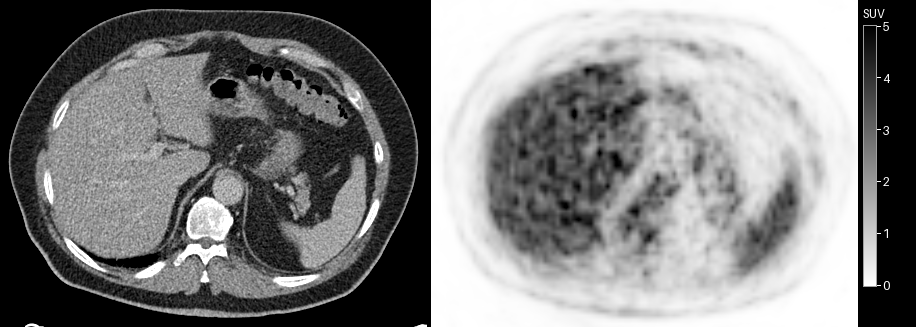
FDG PET/CT, transverse slice; left: CT; right: PET, darker meaning more uptake.
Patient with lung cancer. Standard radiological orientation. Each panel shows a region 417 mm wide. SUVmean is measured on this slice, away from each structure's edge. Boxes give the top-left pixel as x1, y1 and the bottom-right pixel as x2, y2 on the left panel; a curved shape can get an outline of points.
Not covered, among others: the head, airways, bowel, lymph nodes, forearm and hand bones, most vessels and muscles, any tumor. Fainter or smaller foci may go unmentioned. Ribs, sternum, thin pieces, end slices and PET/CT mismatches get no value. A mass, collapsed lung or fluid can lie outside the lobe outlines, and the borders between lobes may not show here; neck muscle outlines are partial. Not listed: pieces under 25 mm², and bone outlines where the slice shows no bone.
Lower chest and upper abdomen.
Structures:
Liver: x1=52 y1=53 x2=212 y2=256; SUVmean 3.3
Right lower lobe: x1=107 y1=254 x2=157 y2=267
Pancreas: x1=298 y1=190 x2=309 y2=212
Spleen: outline 355,154 365,159 366,174 365,210 359,227 345,246 325,263 317,267 303,266 296,243 286,238 279,223 286,220 299,227 314,227 316,223 329,219 336,193 349,178 350,162; SUVmean 3.0, similar to the liver
Stomach: x1=207 y1=74 x2=272 y2=121 and x1=253 y1=128 x2=303 y2=179; SUVmean 1.8; in or next to it: peak SUV 4.8 in this picture
Aorta: x1=212 y1=174 x2=243 y2=204; SUVmean 3.0, similar to the liver
Inferior vena cava: x1=173 y1=170 x2=192 y2=184
Portal and splenic vein: x1=149 y1=140 x2=168 y2=156 and x1=293 y1=177 x2=303 y2=186 and x1=289 y1=190 x2=294 y2=196
Left deep back muscles: x1=210 y1=260 x2=268 y2=295; SUVmean 1.0
Right deep back muscles: x1=152 y1=259 x2=200 y2=290; SUVmean 1.2
Vertebrae (parts of two levels): x1=187 y1=197 x2=232 y2=239 and x1=173 y1=243 x2=226 y2=264 and x1=201 y1=271 x2=208 y2=281; SUVmean 3.1
Right ribs: x1=53 y1=102 x2=68 y2=129 and x1=46 y1=173 x2=52 y2=202 and x1=67 y1=240 x2=105 y2=272 and x1=136 y1=262 x2=164 y2=276
Left ribs: x1=349 y1=91 x2=362 y2=109 and x1=375 y1=143 x2=382 y2=162 and x1=358 y1=200 x2=377 y2=236 and x1=273 y1=276 x2=315 y2=286